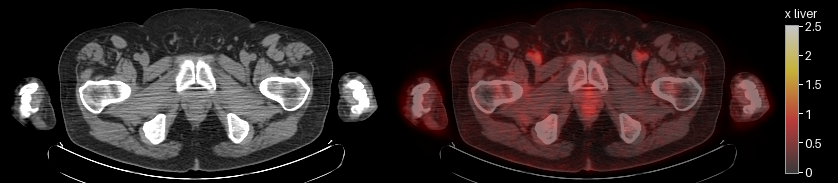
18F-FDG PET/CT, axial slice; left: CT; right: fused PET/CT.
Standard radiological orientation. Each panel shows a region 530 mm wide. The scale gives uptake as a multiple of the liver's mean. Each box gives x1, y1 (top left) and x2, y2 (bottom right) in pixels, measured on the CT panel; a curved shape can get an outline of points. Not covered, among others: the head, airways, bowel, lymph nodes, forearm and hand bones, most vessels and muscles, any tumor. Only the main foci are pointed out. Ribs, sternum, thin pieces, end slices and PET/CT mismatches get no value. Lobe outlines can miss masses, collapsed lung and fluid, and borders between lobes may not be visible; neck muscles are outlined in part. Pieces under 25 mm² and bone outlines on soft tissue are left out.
Pelvis.
| Structure | Location | Uptake |
|---|---|---|
| left femoral artery | x1=250 y1=54 x2=255 y2=59 | - |
| right femoral artery | x1=134 y1=54 x2=139 y2=59 | - |
| left femoral vein | x1=242 y1=54 x2=248 y2=61 | - |
| right femoral vein | x1=140 y1=55 x2=148 y2=64 | - |
| left gluteus maximus | outline 290,116 298,117 297,127 291,135 281,140 242,156 220,156 215,152 215,148 219,145 239,146 248,143 271,124 | about 0.2 x liver |
| right gluteus maximus | outline 88,115 121,126 141,144 153,147 177,144 179,151 169,157 154,157 127,150 95,136 87,123 | about 0.3 x liver |
| left iliopsoas muscle | x1=256 y1=59 x2=272 y2=74 | about 0.3 x liver |
| right iliopsoas muscle | x1=117 y1=59 x2=134 y2=77 | about 0.4 x liver |
| left ischium | x1=228 y1=113 x2=248 y2=143 | about 0.3 x liver |
| left pubis | x1=196 y1=59 x2=215 y2=91 | about 0.4 x liver |
| right ischium | x1=143 y1=114 x2=164 y2=143 | about 0.3 x liver |
| right pelvic bone | x1=176 y1=59 x2=194 y2=91 | about 0.5 x liver |
| left femur | x1=259 y1=77 x2=309 y2=110 | about 0.3 x liver |
| right femur | x1=79 y1=80 x2=131 y2=113 | about 0.3 x liver |